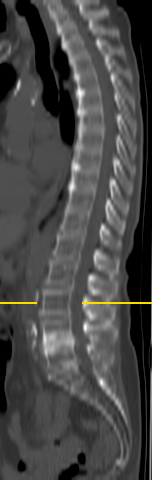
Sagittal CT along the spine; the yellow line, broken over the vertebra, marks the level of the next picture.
The slice is at L3.
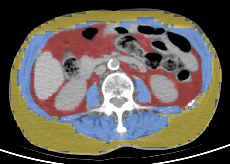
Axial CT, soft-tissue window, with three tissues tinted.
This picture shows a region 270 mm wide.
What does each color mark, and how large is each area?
Yellow: subcutaneous fat, 96 cm²
Red: visceral fat, 54 cm²
Blue: skeletal muscle, 69 cm²